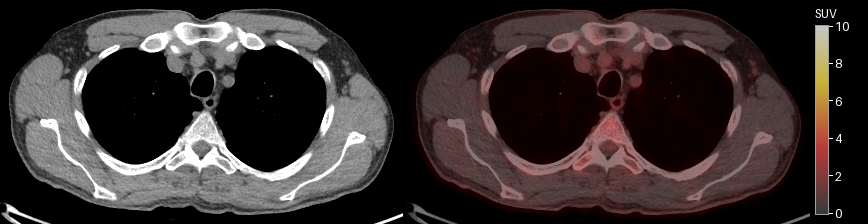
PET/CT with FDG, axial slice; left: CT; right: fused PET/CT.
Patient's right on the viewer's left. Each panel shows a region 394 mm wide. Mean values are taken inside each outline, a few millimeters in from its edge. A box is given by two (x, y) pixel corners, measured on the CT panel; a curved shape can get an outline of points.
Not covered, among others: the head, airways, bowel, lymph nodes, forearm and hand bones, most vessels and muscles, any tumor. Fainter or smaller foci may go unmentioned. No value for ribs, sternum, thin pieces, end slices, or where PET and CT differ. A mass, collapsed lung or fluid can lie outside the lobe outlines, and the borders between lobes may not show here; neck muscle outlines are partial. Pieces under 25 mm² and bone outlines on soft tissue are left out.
The slice passes through the chest.
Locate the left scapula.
Outline (352, 132) (359, 133) (364, 138) (360, 142) (350, 144) (332, 170) (299, 187) (292, 198) (281, 198) (334, 165).
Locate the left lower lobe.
At (242, 161)-(270, 170).
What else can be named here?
Left upper lobe: (216, 47)-(324, 169); SUVmean about 0.3
Left deep back muscles: (204, 167)-(235, 192); SUVmean about 0.8
Left clavicle: (226, 41)-(237, 50)
Right scapula: outline (42, 119) (56, 121) (64, 150) (84, 167) (98, 185) (113, 192) (113, 198) (95, 196) (90, 178) (79, 165) (65, 156) (58, 145) (56, 132) (42, 125)
Right upper lobe: (82, 48)-(201, 163); SUVmean about 0.3
Right ribs: (139, 35)-(162, 52) and (99, 46)-(117, 59) and (75, 71)-(85, 94) and (76, 113)-(88, 136) and outline (181, 138) (181, 147) (164, 164) (144, 172) (124, 173) (109, 165) (99, 154) (129, 165) (140, 165) (167, 152)
Sternum: (175, 23)-(231, 44)
Left ribs: (247, 35)-(264, 50) and (278, 42)-(297, 53) and (315, 62)-(329, 83) and (320, 108)-(332, 135) and outline (221, 141) (241, 162) (263, 172) (281, 169) (308, 156) (293, 173) (271, 180) (237, 168) (221, 153)
Right clavicle: (170, 44)-(180, 52)
Vertebrae (parts of two levels): (184, 113)-(220, 143) and outline (187, 145) (199, 162) (215, 148) (235, 170) (227, 173) (213, 163) (199, 168) (189, 161) (168, 169) (167, 163); SUVmean about 2.0
Right deep back muscles: (162, 165)-(195, 190); SUVmean about 0.8